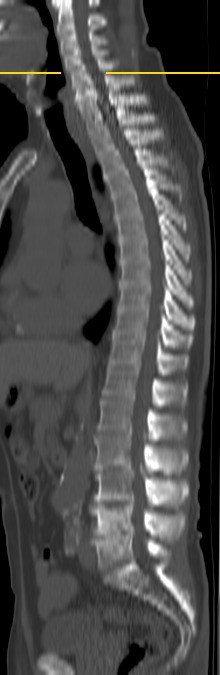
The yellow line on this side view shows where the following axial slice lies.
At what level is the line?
The line crosses the C5 vertebral body.
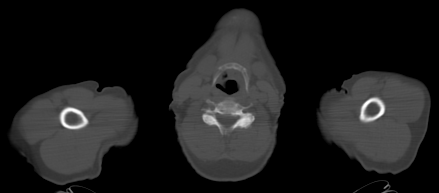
CT, axial slice, bone window.
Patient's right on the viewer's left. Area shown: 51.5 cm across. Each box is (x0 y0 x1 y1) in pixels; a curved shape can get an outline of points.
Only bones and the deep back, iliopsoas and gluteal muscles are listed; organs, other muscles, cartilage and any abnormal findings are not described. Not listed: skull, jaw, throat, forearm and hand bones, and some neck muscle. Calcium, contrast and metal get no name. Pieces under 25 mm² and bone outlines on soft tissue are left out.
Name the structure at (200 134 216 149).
Right paraspinal muscles (part).
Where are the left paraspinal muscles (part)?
At (231 133 247 150).
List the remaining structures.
Right humerus: (58 106 87 129)
C5: (202 100 253 133)
Left humerus: (360 96 385 122)